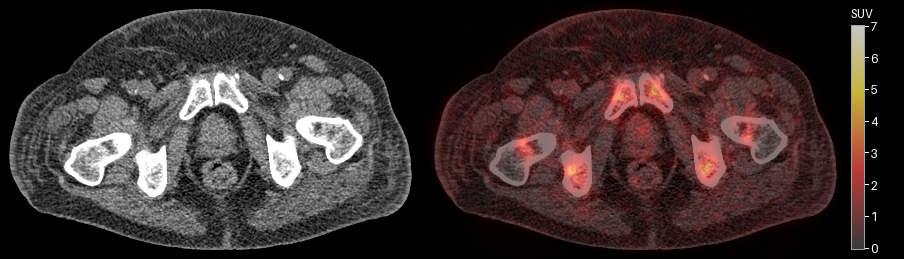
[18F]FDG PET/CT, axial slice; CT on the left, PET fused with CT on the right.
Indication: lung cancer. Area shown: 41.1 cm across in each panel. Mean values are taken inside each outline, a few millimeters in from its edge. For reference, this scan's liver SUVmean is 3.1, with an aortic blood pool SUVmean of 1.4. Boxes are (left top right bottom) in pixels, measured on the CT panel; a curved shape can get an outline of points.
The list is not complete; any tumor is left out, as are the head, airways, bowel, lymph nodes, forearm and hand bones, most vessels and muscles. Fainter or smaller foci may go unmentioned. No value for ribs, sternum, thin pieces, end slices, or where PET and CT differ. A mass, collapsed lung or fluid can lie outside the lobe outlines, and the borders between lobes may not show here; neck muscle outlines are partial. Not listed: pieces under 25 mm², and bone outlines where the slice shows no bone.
Pelvis.
Left femoral artery at (278 67 291 80). Right femoral artery: (126 81 139 94). Left femoral vein at (263 69 277 85). Right femoral vein at (140 81 154 95). The left gluteus maximus is at (249 161 370 229), SUVmean 0.6. Right gluteus maximus (83 189 202 234): SUVmean 0.6. Left iliopsoas, (292 78 331 111), SUVmean 0.7. Right iliopsoas (95 95 128 125): SUVmean 0.7. The left ischium is at (266 135 300 186), SUVmean 2.2. The left pubic bone is at (214 73 246 112), SUVmean 2.5. The right ischium is at (137 146 166 197), SUVmean 2.2. Right pubic bone, (180 78 211 120), SUVmean 2.4. Left femur, (295 115 361 163), SUVmean 0.9. The right femur is at (65 131 131 185), SUVmean 0.8.